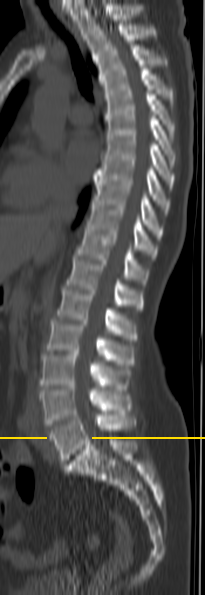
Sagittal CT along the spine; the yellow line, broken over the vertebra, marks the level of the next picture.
The line crosses the L5 vertebral body.
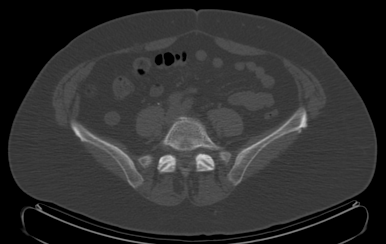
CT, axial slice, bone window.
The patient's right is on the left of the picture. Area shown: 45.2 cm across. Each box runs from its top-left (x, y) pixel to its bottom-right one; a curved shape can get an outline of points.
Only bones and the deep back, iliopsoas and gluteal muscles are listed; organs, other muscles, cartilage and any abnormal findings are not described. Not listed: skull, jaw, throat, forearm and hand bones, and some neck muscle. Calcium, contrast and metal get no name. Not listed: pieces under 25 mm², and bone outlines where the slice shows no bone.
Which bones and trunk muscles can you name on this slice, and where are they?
L5 vertebra: (163, 117) to (218, 150) and (197, 160) to (210, 170) and (161, 163) to (173, 171). The left ilium is at outline (300, 108) (305, 111) (306, 126) (300, 131) (292, 131) (275, 139) (261, 149) (246, 167) (240, 181) (233, 184) (228, 174) (238, 154) (276, 131). Right ilium at outline (72, 122) (120, 149) (132, 161) (142, 182) (133, 187) (122, 168) (107, 152) (80, 139) (71, 126). The sacrum is at (138, 156) to (151, 166) and (220, 152) to (229, 161) and (160, 158) to (173, 163). Left deep back muscles: (192, 174) to (228, 203). The right deep back muscles are at (144, 172) to (182, 204). The left gluteus medius is at outline (290, 133) (297, 136) (292, 146) (257, 172) (247, 174) (253, 160) (265, 148). Right gluteus medius: outline (84, 144) (109, 155) (121, 170) (121, 177) (114, 175) (87, 154) (83, 149). Left psoas: (209, 109) to (241, 136). The right psoas is at (136, 107) to (164, 137).